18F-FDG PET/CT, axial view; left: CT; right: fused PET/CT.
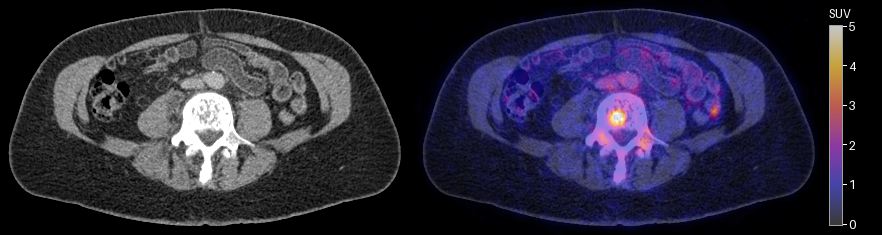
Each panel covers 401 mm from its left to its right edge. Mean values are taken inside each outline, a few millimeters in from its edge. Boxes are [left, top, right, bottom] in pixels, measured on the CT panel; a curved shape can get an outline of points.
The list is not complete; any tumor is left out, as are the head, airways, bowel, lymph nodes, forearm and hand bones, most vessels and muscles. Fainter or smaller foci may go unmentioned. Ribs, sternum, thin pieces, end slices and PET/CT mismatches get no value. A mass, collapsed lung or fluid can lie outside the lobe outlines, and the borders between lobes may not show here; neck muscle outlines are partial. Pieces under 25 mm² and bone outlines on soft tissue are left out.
Abdominal level.
Anatomy and uptake:
- Aorta: [210, 73, 224, 88]
- Right common iliac artery: [203, 74, 209, 79]
- IVC: [182, 78, 203, 88]
- Left paraspinal muscles: [214, 149, 273, 189]; mean SUV 0.6
- Right paraspinal muscles: [136, 147, 198, 188]; mean SUV 0.7
- Left psoas muscle: [239, 99, 270, 137]; mean SUV 0.8
- Right psoas muscle: [139, 92, 180, 135]; mean SUV 0.8
- Vertebrae (parts of two levels): outline 202,93 216,93 229,102 233,129 252,144 239,143 235,154 226,145 214,149 210,153 207,177 201,175 205,159 200,148 185,143 183,138 176,145 171,143 184,125 185,104 and [187, 146, 195, 154] and [224, 150, 229, 155] and [201, 176, 207, 182]; mean SUV 1.8 away from the focus
Focal uptake in the spine, at [197, 112, 209, 123]: peak above the display maximum of SUV 5.